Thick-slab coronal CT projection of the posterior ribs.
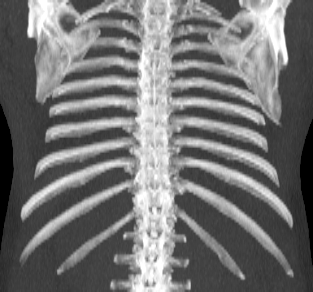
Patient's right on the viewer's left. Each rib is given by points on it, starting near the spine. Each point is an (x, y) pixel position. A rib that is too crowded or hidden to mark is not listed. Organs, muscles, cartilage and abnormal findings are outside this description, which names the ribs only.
Right 2nd rib: (87, 14)
Right 3rd rib: (127, 25) (107, 22)
Right 4th rib: (126, 44) (105, 42)
Right 5th rib: (125, 63) (104, 60) (83, 65)
Right 6th rib: (124, 82) (103, 81) (82, 85)
Right 7th rib: (123, 102) (102, 101) (81, 105)
Right 8th rib: (123, 123) (102, 123) (81, 129)
Right 9th rib: (124, 143) (103, 145) (82, 153)
Right 10th rib: (124, 164) (104, 166) (83, 176)
Right 11th rib: (125, 184) (105, 194) (84, 205)
Right 12th rib: (126, 219) (104, 235) (81, 252)
Left 1st rib: (188, 5) (209, 8)
Left 2nd rib: (187, 14) (207, 18) (227, 21)
Left 3rd rib: (185, 30) (206, 30)
Left 4th rib: (184, 46) (205, 47)
Left 5th rib: (183, 65) (204, 65) (225, 70)
Left 6th rib: (182, 83) (203, 83) (223, 89)
Left 7th rib: (181, 102) (202, 101) (223, 108)
Left 8th rib: (181, 121) (202, 123) (223, 128)
Left 9th rib: (182, 141) (203, 144) (224, 151)
Left 10th rib: (182, 162) (204, 165) (225, 173)
Left 11th rib: (183, 185) (205, 193) (226, 207)
Left 12th rib: (184, 216) (204, 235) (223, 255)